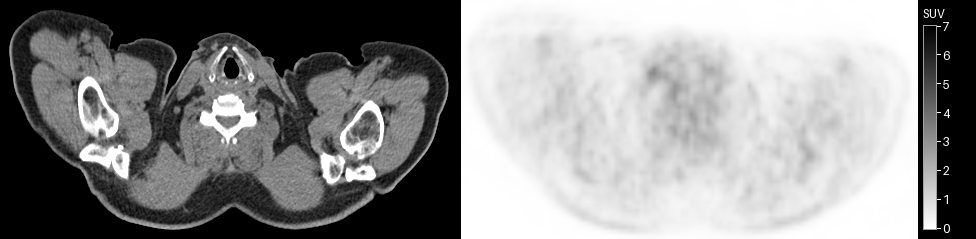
[18F]FDG PET/CT, transverse slice; CT on the left, PET in inverted gray scale on the right.
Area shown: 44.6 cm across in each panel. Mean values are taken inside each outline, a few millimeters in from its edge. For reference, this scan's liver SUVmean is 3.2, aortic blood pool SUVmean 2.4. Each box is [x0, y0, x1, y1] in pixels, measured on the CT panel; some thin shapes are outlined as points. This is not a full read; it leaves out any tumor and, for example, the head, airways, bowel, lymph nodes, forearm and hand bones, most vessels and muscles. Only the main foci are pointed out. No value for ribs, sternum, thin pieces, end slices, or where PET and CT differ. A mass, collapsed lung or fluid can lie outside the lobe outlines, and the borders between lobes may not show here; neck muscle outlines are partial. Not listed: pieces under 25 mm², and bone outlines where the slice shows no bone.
The slice passes through the middle of the neck.
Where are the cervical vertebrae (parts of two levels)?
At [218, 95, 237, 102] and outline 215,100 219,108 235,108 240,100 244,112 255,112 255,122 239,128 227,142 214,125 201,122 202,111 210,114.
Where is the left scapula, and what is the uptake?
At [345, 159, 374, 181] and [343, 155, 347, 163]; SUVmean 0.6.
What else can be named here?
Left deep back muscles (part): [236, 134, 257, 165]; SUVmean 1.6
Right scapula: [81, 138, 114, 167]; SUVmean 0.7
Right deep back muscles (part): [199, 140, 218, 162]; SUVmean 1.2
Left clavicle: [320, 154, 343, 182]; SUVmean 1.1
Right clavicle: [112, 146, 129, 177]; SUVmean 1.2
Right humerus: [78, 76, 118, 139]; SUVmean 1.2
Left humerus: [340, 101, 383, 160]; SUVmean 1.2